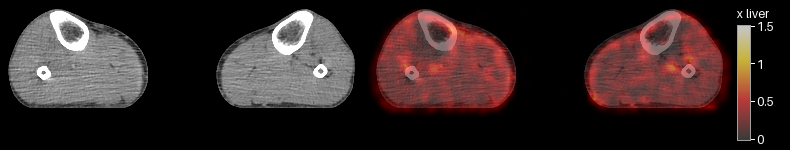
FDG PET/CT, transverse slice; CT on the left, PET fused with CT on the right.
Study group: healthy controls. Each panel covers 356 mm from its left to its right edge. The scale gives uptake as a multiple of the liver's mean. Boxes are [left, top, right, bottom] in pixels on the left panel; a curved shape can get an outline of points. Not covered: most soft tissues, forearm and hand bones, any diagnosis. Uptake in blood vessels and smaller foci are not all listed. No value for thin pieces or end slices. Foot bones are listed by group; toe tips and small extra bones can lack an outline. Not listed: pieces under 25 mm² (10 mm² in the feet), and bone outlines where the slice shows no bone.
The slice passes through the lower legs.
[{"structure": "left fibula", "location": "[313, 64, 326, 77]"}, {"structure": "right fibula", "location": "[37, 66, 50, 79]"}, {"structure": "left tibia", "location": "[272, 11, 312, 54]", "uptake": "mean uptake 0.2 times the liver's"}, {"structure": "right tibia", "location": "[50, 10, 88, 51]", "uptake": "mean uptake 0.2 times the liver's"}]